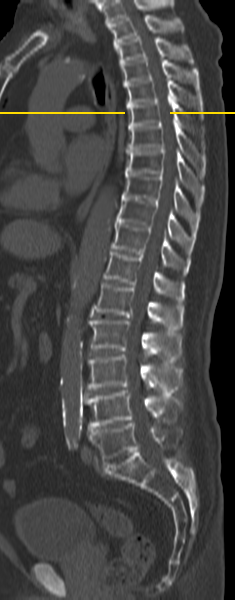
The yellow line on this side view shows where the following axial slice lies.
The line crosses the T6 vertebral body.
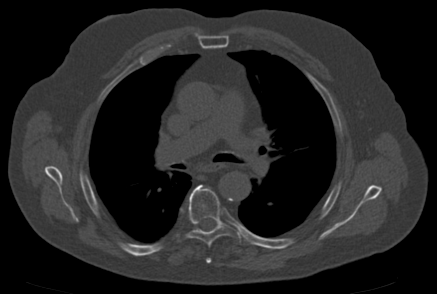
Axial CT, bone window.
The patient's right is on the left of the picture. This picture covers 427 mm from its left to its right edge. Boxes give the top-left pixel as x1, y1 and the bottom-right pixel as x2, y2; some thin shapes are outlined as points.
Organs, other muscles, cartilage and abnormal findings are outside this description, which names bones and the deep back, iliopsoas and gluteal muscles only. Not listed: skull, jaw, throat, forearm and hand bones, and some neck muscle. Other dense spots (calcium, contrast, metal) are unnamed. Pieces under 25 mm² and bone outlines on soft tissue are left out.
[{"structure": "part of T5", "location": "x1=206 y1=257 x2=211 y2=262"}, {"structure": "T6 vertebra", "location": "x1=178 y1=185 x2=240 y2=245"}, {"structure": "left 4th rib", "location": "outline 307,74 323,86 331,97 339,117 342,136 336,131 323,95"}, {"structure": "left 5th rib", "location": "x1=320 y1=182 x2=340 y2=219"}, {"structure": "left 6th rib", "location": "outline 229,220 258,237 289,239 292,242 280,248 253,244 244,238"}, {"structure": "right 4th rib", "location": "x1=98 y1=63 x2=137 y2=102"}, {"structure": "right 5th rib", "location": "x1=81 y1=172 x2=98 y2=216"}, {"structure": "right 6th rib", "location": "x1=121 y1=243 x2=162 y2=255"}, {"structure": "sternum", "location": "x1=196 y1=34 x2=228 y2=48"}, {"structure": "left scapula", "location": "outline 371,185 380,187 379,194 365,201 349,220 321,237 326,230 343,221 353,212"}, {"structure": "right scapula", "location": "outline 47,166 54,166 61,173 62,196 77,220 73,218 64,204 56,183 46,174 45,168"}, {"structure": "left deep back muscles", "location": "x1=215 y1=239 x2=252 y2=261"}, {"structure": "right deep back muscles", "location": "x1=172 y1=242 x2=203 y2=261"}]